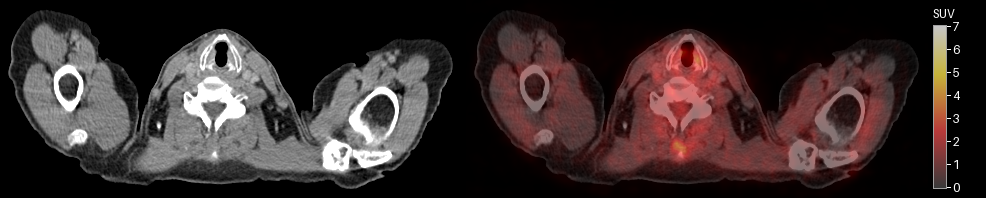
FDG PET/CT, axial view; left: CT; right: fused PET/CT.
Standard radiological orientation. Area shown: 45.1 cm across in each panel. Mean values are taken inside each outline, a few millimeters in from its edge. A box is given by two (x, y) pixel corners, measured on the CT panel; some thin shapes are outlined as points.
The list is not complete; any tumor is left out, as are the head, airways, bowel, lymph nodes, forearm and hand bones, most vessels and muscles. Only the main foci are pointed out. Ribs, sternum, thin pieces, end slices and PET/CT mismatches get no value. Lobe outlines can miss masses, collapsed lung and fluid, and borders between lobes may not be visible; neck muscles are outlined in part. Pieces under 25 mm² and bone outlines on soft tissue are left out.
Level of the middle cervical spine.
[{"structure": "left deep back muscles (part)", "location": "(222, 123)-(250, 153)", "uptake": "SUVmean 1.7"}, {"structure": "right deep back muscles (part)", "location": "(179, 123)-(201, 148)", "uptake": "SUVmean 1.5"}, {"structure": "left clavicle", "location": "(321, 140)-(351, 170)", "uptake": "SUVmean 0.6"}, {"structure": "left humerus", "location": "(350, 87)-(397, 148)", "uptake": "SUVmean 0.4"}, {"structure": "right humerus", "location": "(54, 64)-(82, 112)", "uptake": "SUVmean 0.6"}, {"structure": "left scapula", "location": "(353, 143)-(391, 167)", "uptake": "SUVmean 0.7"}, {"structure": "right scapula", "location": "(68, 130)-(86, 144)"}, {"structure": "cervical vertebrae (parts of two levels)", "location": "(205, 77)-(219, 82) and (183, 83)-(245, 130)", "uptake": "SUVmean 1.5"}]
There is a focus of increased uptake in the middle of the neck, left of the midline, in front of the spine (peak SUV 3.6 in this picture), at (228, 55)-(235, 64). Focal uptake in the middle of the neck, near the midline, next to the left deep back muscles, at (207, 141)-(220, 153): peak SUV 3.6 in this picture.